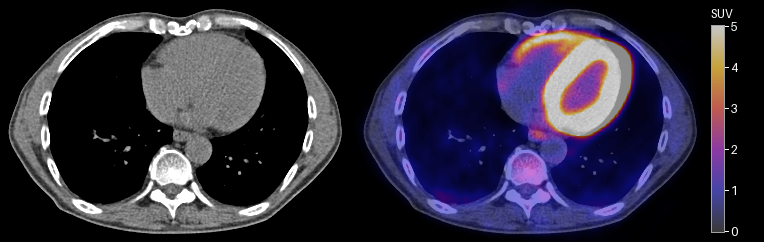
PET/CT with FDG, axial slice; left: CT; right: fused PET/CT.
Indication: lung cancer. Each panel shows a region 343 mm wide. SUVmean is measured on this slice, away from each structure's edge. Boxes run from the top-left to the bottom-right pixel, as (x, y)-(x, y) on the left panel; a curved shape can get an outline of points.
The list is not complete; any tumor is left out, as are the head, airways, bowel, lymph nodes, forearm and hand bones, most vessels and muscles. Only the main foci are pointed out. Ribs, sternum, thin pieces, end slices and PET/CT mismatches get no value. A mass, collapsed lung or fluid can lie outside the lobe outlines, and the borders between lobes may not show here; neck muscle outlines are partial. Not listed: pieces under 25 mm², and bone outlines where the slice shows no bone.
Chest.
On this slice:
- Left lower lobe: (197, 104)-(307, 205); SUVmean about 0.6
- Right lower lobe: (48, 104)-(172, 203); SUVmean about 0.6
- Right middle lobe: (49, 33)-(161, 109); SUVmean about 0.4
- Left upper lobe: outline (249, 30) (269, 39) (289, 58) (301, 76) (305, 104) (282, 104) (266, 111) (276, 92) (279, 59) (275, 50) (265, 42) (248, 36); SUVmean about 0.4
- Myocardium: outline (240, 47) (250, 47) (264, 59) (267, 70) (264, 97) (245, 123) (233, 129) (220, 129) (216, 122) (236, 118) (253, 101) (260, 80) (256, 59) (250, 54) (242, 54) (228, 61) (196, 92) (195, 100) (191, 98) (191, 87) (214, 59); over SUV 5, where the scale ends
- Left atrium: (180, 104)-(215, 124)
- Right atrium: (140, 65)-(188, 118); SUVmean about 1.0
- Left ventricle: (196, 55)-(259, 121); SUVmean about 3.3
- Right ventricle: (160, 33)-(242, 89); SUVmean about 2.5
- Aorta: (185, 136)-(212, 164); SUVmean about 0.9
- Left deep back muscles: (179, 206)-(225, 223); SUVmean about 0.8
- Right deep back muscles: (125, 204)-(168, 223); SUVmean about 0.7
- Sternum: (170, 22)-(191, 35)
- Vertebrae (parts of two levels): (151, 150)-(192, 184) and (153, 190)-(164, 195) and (179, 190)-(192, 197) and outline (151, 193) (168, 199) (178, 199) (188, 195) (193, 195) (193, 198) (192, 200) (182, 201) (176, 207) (173, 215) (164, 203) (151, 198); SUVmean about 1.7
- Right ribs: outline (108, 24) (110, 31) (100, 34) (72, 58) (62, 71) (59, 71) (60, 64) (72, 49) and (40, 93)-(50, 114) and (42, 127)-(48, 149) and (48, 159)-(61, 186) and (137, 183)-(152, 199) and (74, 199)-(101, 212)
- Left ribs: (270, 36)-(302, 72) and (308, 98)-(315, 118) and (303, 132)-(312, 152) and (280, 165)-(296, 191) and (191, 183)-(212, 206) and (239, 204)-(267, 214)